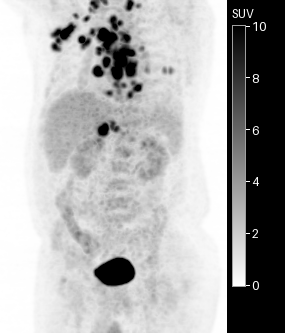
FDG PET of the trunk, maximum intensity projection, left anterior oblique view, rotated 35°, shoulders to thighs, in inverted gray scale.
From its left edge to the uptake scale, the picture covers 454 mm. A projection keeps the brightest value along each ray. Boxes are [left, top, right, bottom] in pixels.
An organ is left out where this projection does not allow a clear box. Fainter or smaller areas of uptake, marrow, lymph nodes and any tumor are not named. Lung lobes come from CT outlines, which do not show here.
Visible uptake, head to foot:
- Liver: [42, 89, 133, 173]; around SUV 3.0 as projected
- Spleen: [143, 102, 182, 158]; around SUV 2.5 as projected
- Right kidney: [67, 123, 111, 177]; peak above the display maximum of SUV 10
- Left kidney: [132, 127, 171, 182]; SUV up to 5.7 here
- Bladder: [91, 254, 136, 288]; peak above the display maximum of SUV 10
An area of increased uptake lies in the chest, right of the midline, covering [49, 22, 78, 53]; peak above the display maximum of SUV 10. Focal uptake in the chest, at [76, 26, 101, 50]: peak above the display maximum of SUV 10. Increased uptake in the chest covers [91, 13, 143, 101] (peak above the display maximum of SUV 10). There is a focus of increased uptake in the lower neck, left of the midline (peak above the display maximum of SUV 10), at [122, 0, 142, 12]. Focal uptake in the lower neck, right of the midline, at [87, 0, 101, 14]: peak above the display maximum of SUV 10. A focus of increased uptake lies in the lower neck or upper chest, right of the midline, at [81, 14, 91, 23]; peak above the display maximum of SUV 10.
Further areas of uptake project over the abdomen or pelvis at [112, 125, 126, 136] and [73, 230, 83, 240]; highest among them: SUV up to 9.0 here.